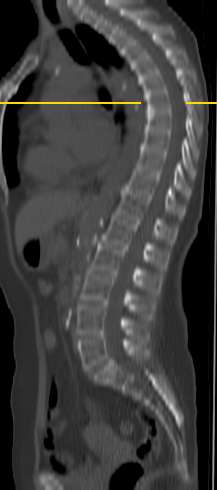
Sagittal CT along the spine; the yellow line, broken over the vertebra, marks the level of the next picture.
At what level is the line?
Level: T7.
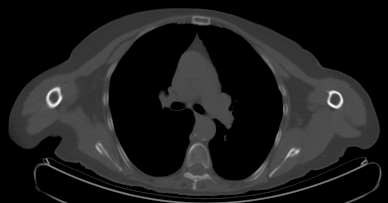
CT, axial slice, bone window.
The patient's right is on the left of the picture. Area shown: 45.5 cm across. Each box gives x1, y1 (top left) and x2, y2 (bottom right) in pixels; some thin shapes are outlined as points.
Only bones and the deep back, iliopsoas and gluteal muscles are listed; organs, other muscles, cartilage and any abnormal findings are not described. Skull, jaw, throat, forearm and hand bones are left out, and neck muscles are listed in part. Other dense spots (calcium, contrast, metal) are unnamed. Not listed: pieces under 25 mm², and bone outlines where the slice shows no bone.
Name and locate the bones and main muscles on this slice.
T7 at x1=187 y1=143 x2=209 y2=167 and x1=183 y1=173 x2=216 y2=182. Left rib 3 at x1=263 y1=56 x2=274 y2=72. Left rib 4 at x1=279 y1=86 x2=285 y2=96. The left rib 5 is at x1=283 y1=105 x2=287 y2=115. The left rib 6 is at x1=275 y1=131 x2=280 y2=146. Left rib 7: x1=247 y1=162 x2=267 y2=180. Right rib 3: x1=137 y1=22 x2=161 y2=37. Right rib 4: x1=107 y1=63 x2=114 y2=78. Right rib 5: x1=104 y1=93 x2=107 y2=106. Right rib 6: x1=108 y1=117 x2=113 y2=131. Right rib 7: x1=118 y1=145 x2=130 y2=167. Sternum at x1=192 y1=16 x2=210 y2=24. Left humerus at x1=327 y1=90 x2=343 y2=108. Right humerus at x1=46 y1=86 x2=62 y2=107. Left scapula: x1=270 y1=147 x2=299 y2=175. The right scapula is at x1=96 y1=142 x2=120 y2=169. Left paraspinal muscles at x1=199 y1=181 x2=218 y2=189. Right paraspinal muscles: x1=174 y1=179 x2=191 y2=187.